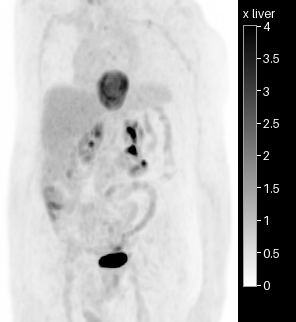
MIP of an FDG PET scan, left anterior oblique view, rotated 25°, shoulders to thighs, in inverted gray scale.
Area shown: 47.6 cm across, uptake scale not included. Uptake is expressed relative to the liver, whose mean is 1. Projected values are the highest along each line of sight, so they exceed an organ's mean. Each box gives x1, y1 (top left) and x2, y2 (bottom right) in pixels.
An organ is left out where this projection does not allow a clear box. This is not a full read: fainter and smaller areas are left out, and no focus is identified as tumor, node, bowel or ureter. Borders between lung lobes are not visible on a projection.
Heart, x1=71 y1=64 x2=130 y2=117, peak uptake 3.6 times the liver's mean. The spleen is at x1=117 y1=81 x2=173 y2=115, projected value about 0.8 x the liver's mean. The liver is at x1=38 y1=85 x2=115 y2=170, projected value about 1.1 x the liver's mean. Left kidney x1=118 y1=119 x2=150 y2=182: peak over 4 x liver, where the scale ends. The right kidney is at x1=69 y1=121 x2=106 y2=167, peak uptake 3.4 times the liver's mean. The urinary bladder is at x1=94 y1=249 x2=129 y2=270, peak over 4 x liver, where the scale ends.
Further areas of uptake project over the abdomen or pelvis at x1=47 y1=201 x2=60 y2=210 and x1=114 y1=246 x2=121 y2=251; brightest of these: peak uptake 2.7 times the liver's mean.